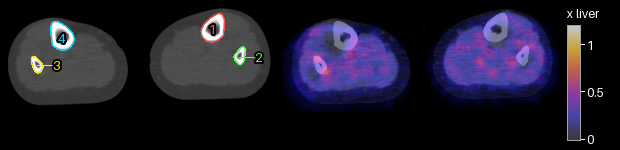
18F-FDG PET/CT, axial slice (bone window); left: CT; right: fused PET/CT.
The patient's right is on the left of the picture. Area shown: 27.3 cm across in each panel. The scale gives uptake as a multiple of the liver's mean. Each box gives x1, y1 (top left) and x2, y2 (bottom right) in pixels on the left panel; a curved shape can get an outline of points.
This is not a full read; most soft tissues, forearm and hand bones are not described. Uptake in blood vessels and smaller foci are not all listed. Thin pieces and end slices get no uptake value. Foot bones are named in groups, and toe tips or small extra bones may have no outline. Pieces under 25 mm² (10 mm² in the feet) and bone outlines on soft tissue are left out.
The slice passes through the lower legs.
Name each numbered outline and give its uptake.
1: left tibia, about 0.1 x liver
2: left fibula
3: right fibula
4: right tibia, about 0.2 x liver